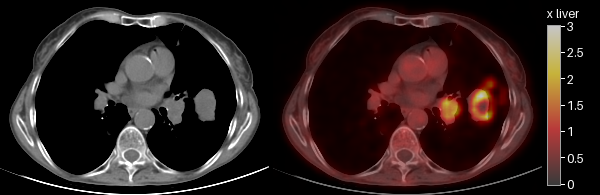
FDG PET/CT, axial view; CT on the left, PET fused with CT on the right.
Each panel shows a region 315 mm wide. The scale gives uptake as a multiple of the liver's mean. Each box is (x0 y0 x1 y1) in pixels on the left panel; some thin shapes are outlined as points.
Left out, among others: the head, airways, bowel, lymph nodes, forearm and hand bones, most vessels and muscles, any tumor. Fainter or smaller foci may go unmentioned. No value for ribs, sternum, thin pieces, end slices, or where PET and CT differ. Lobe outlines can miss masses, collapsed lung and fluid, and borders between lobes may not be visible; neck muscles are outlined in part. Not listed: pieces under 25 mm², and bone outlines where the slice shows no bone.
Chest.
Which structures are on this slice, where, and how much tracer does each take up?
Outlined structures:
Lower lobe of the left lung: (147 109 224 170); about 0.2 x liver
Lower lobe of the right lung: (37 104 129 172); about 0.2 x liver
Middle lobe of the right lung: (55 77 106 111)
Upper lobe of the left lung: (152 23 234 108) and (217 104 234 134) and (221 87 225 95); about 0.2 x liver
Upper lobe of the right lung: outline 94,21 145,27 154,38 129,49 120,59 111,80 65,77 55,87 54,93 55,104 61,111 37,120 37,90 48,64 80,27; about 0.1 x liver
Left atrium: (133 91 149 102)
Aorta: (125 55 152 81) and (134 109 155 129); about 0.7 x liver
Pulmonary artery: (151 50 173 78) and (172 108 180 120); about 0.7 x liver
Left paraspinal muscles: (134 169 170 183); about 0.4 x liver
Right paraspinal muscles: (103 168 127 182); about 0.4 x liver
Left scapula: (228 113 251 148)
Right scapula: (17 116 33 145)
Sternum: (120 16 154 26)
Vertebrae (parts of two levels): (112 127 149 167) and (126 166 136 179); about 0.7 x liver
Right ribs: (57 31 73 48) and (32 76 39 93) and (30 109 35 127) and (38 141 53 165) and (86 150 115 176)
Left ribs: (212 42 229 65) and (236 91 242 106) and (228 120 235 137) and (147 150 173 172) and (200 152 220 171)
A focus of increased uptake lies in the left lung field, in or next to the upper lobe of the left lung, at (199 82 219 120); peak above the display maximum of 3 x liver. Focal uptake in the chest, left of the midline, next to the pulmonary artery, at (168 98 187 115): up to 2.3 x liver.